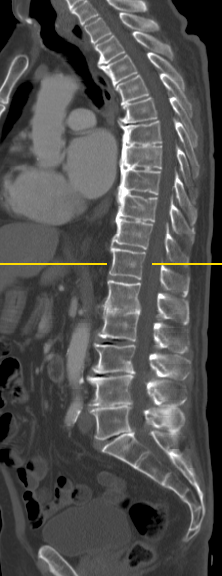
Sagittal CT along the spine; the yellow line, broken over the vertebra, marks the level of the next picture.
The line crosses the T12 vertebral body.
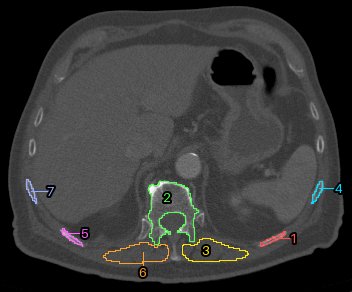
Transverse CT slice, bone window.
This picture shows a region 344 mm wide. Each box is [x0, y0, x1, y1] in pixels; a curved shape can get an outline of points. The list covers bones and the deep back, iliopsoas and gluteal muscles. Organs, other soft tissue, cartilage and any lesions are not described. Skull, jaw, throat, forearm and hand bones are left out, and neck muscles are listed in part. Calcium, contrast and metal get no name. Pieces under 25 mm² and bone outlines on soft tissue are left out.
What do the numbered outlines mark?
1: left 11th rib
2: T12 vertebra
3: left deep back muscles
4: left 10th rib
5: right 11th rib
6: right deep back muscles
7: right 10th rib
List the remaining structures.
Part of T11: [171, 250, 179, 260]
Left 8th rib: [309, 102, 318, 118]
Left 9th rib: [317, 136, 322, 150]
Left 12th rib: [197, 213, 203, 222]
Right 7th rib: [55, 74, 62, 81]
Right 8th rib: [34, 107, 42, 126]
Right 9th rib: [29, 139, 34, 155]
Right 12th rib: [137, 223, 148, 238]